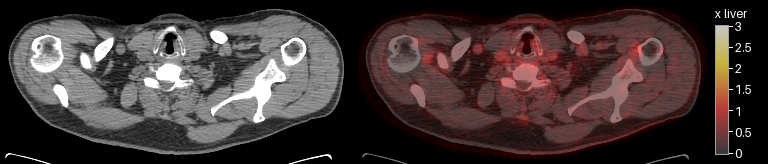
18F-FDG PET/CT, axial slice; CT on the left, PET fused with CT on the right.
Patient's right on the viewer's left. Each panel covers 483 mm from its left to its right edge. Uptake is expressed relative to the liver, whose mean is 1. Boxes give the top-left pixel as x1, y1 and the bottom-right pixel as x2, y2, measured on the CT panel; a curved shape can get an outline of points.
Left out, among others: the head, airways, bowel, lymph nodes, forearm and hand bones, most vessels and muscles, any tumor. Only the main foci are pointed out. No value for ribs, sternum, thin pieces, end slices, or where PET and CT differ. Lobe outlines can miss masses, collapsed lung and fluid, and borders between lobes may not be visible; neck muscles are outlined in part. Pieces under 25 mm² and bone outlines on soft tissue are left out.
Level of the lower cervical spine.
On this slice:
- Left deep back muscles (part): x1=172 y1=93 x2=193 y2=114; mean uptake 0.3 times the liver's
- Right deep back muscles (part): x1=140 y1=90 x2=160 y2=110; mean uptake 0.3 times the liver's
- Left clavicle: x1=211 y1=31 x2=227 y2=43; mean uptake 0.3 times the liver's
- Right clavicle: x1=92 y1=38 x2=112 y2=63; mean uptake 0.3 times the liver's
- Left humerus: x1=279 y1=37 x2=305 y2=72; mean uptake 0.2 times the liver's
- Right humerus: x1=30 y1=35 x2=63 y2=72; mean uptake 0.1 times the liver's
- Left scapula: outline 271,60 279,63 285,73 285,78 270,85 270,96 262,107 264,117 262,120 253,120 257,109 255,99 233,100 218,109 212,116 211,108 214,104 250,87 255,76 263,71; mean uptake 0.4 times the liver's
- Right scapula: x1=67 y1=53 x2=93 y2=70 and x1=52 y1=85 x2=67 y2=106; mean uptake 0.4 times the liver's
- Cervical vertebrae (parts of two levels): x1=150 y1=64 x2=178 y2=79 and x1=171 y1=71 x2=193 y2=89 and x1=144 y1=77 x2=158 y2=83 and x1=148 y1=84 x2=157 y2=87